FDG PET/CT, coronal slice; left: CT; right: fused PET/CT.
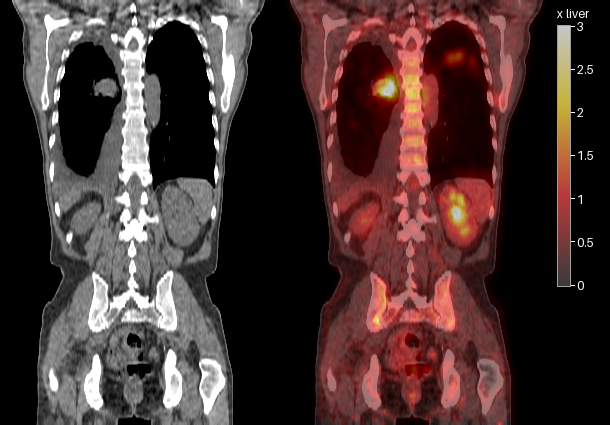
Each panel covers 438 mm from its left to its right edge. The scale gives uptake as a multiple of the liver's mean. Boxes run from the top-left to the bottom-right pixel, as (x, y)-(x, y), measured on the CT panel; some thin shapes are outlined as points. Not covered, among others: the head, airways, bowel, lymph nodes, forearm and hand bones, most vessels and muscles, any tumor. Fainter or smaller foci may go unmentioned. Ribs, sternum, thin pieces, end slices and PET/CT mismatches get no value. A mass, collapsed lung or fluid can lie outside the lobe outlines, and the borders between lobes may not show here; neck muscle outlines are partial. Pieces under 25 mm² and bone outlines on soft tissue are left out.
The plane lies in the back part of the trunk.
[{"structure": "left kidney", "location": "(162, 184)-(198, 246)", "uptake": "mean uptake 1.5 times the liver's"}, {"structure": "right kidney", "location": "(72, 203)-(99, 233)"}, {"structure": "liver", "location": "(62, 194)-(78, 211)"}, {"structure": "left lower lobe", "location": "(146, 59)-(214, 186)", "uptake": "mean uptake 0.2 times the liver's"}, {"structure": "right lower lobe", "location": "(59, 50)-(116, 177)", "uptake": "mean uptake 0.3 times the liver's"}, {"structure": "left upper lobe", "location": "(147, 22)-(206, 80)", "uptake": "mean uptake 0.4 times the liver's outside the focus"}, {"structure": "right upper lobe", "location": "(66, 41)-(105, 74)", "uptake": "mean uptake 0.3 times the liver's"}, {"structure": "spleen", "location": "(177, 178)-(211, 224)", "uptake": "mean uptake 0.9 times the liver's"}, {"structure": "aorta", "location": "(145, 75)-(159, 127)", "uptake": "mean uptake 1.0 times the liver's"}, {"structure": "left deep back muscles", "location": "(137, 228)-(167, 286) and (138, 0)-(155, 30)", "uptake": "mean uptake 0.6 times the liver's"}, {"structure": "right deep back muscles", "location": "(96, 225)-(127, 293) and (113, 6)-(130, 33)", "uptake": "mean uptake 0.5 times the liver's"}, {"structure": "left gluteus maximus", "location": "(208, 331)-(217, 346)"}, {"structure": "right gluteus maximus", "location": "(48, 312)-(70, 361)", "uptake": "mean uptake 0.5 times the liver's"}, {"structure": "left gluteus medius", "location": "(173, 275)-(217, 358)", "uptake": "mean uptake 0.4 times the liver's"}, {"structure": "right gluteus medius", "location": "(70, 275)-(92, 333)", "uptake": "mean uptake 0.4 times the liver's"}, {"structure": "left ilium", "location": "(156, 272)-(176, 330)", "uptake": "mean uptake 1.2 times the liver's"}, {"structure": "left hip bone", "location": "(163, 350)-(181, 408)", "uptake": "mean uptake 0.8 times the liver's"}, {"structure": "right ilium", "location": "(89, 272)-(107, 330)", "uptake": "mean uptake 1.2 times the liver's"}, {"structure": "right hip bone", "location": "(84, 356)-(102, 408)", "uptake": "mean uptake 0.7 times the liver's"}, {"structure": "sacrum", "location": "(103, 291)-(160, 327)", "uptake": "mean uptake 1.0 times the liver's"}, {"structure": "left femur", "location": "(200, 359)-(224, 415)", "uptake": "mean uptake 0.3 times the liver's"}, {"structure": "right femur", "location": "(49, 372)-(57, 393)"}, {"structure": "left scapula", "location": "outline (221, 12) (223, 12) (227, 22) (225, 55) (229, 56) (230, 53) (232, 56) (234, 72) (226, 111) (223, 111) (221, 105) (221, 97) (224, 90) (222, 74) (223, 34) (221, 28) (212, 21) (213, 16) (220, 16)", "uptake": "mean uptake 0.5 times the liver's"}, {"structure": "right scapula", "location": "outline (45, 16) (51, 16) (52, 19) (61, 19) (66, 24) (63, 27) (55, 27) (54, 30) (50, 31) (48, 37) (48, 71) (46, 78) (48, 102) (46, 108) (43, 108) (42, 91) (45, 83) (47, 40)", "uptake": "mean uptake 0.6 times the liver's"}, {"structure": "vertebrae (parts of 17 levels)", "location": "(131, 3)-(135, 11) and (132, 16)-(136, 24) and (148, 22)-(153, 27) and (125, 28)-(142, 36) and (119, 37)-(145, 55) and (122, 56)-(143, 74) and (124, 72)-(140, 86) and (127, 84)-(141, 99) and (125, 100)-(142, 115) and (122, 116)-(145, 130) and (122, 131)-(148, 149) and (122, 150)-(148, 168) and (123, 172)-(131, 183) and (137, 172)-(148, 186) and (116, 191)-(129, 205) and (141, 191)-(146, 202) and (120, 209)-(157, 240) and (119, 231)-(123, 240) and (144, 231)-(146, 240) and (128, 241)-(135, 255) and (129, 259)-(135, 274) and (127, 275)-(137, 290)", "uptake": "mean uptake 1.4 times the liver's"}, {"structure": "right ribs", "location": "(87, 19)-(104, 24) and (69, 31)-(80, 43) and (111, 34)-(118, 43) and (62, 50)-(68, 58) and (120, 50)-(123, 58) and (56, 66)-(63, 80) and (54, 91)-(59, 102) and (52, 112)-(57, 124) and (49, 134)-(54, 146) and (50, 162)-(52, 180) and (119, 172)-(120, 177) and (55, 203)-(58, 215) and (67, 234)-(71, 243)"}, {"structure": "left ribs", "location": "(157, 19)-(170, 27) and (179, 19)-(197, 27) and (148, 34)-(151, 43) and (199, 37)-(206, 46) and (142, 53)-(144, 58) and (204, 53)-(209, 61) and (207, 69)-(213, 83) and (209, 94)-(214, 105) and (212, 116)-(217, 130) and (214, 141)-(218, 149) and (215, 166)-(217, 180) and (212, 206)-(215, 218)"}]
Increased uptake in or close to the left kidney lies at (173, 206)-(185, 221) and (179, 197)-(184, 205); highest among them: peak over 3 x liver, where the scale ends.
There is a focus of increased uptake in the chest, right of the midline, next to the right lower lobe (peak over 3 x liver, where the scale ends), at (97, 75)-(123, 99). There is a focus of increased uptake at the edge of the left upper lobe (peak uptake 1.6 times the liver's mean), at (171, 53)-(183, 61).